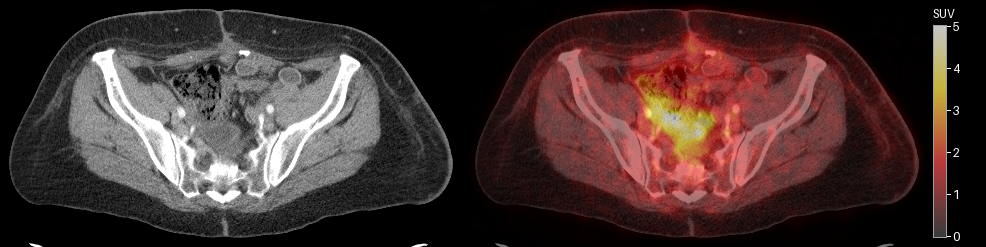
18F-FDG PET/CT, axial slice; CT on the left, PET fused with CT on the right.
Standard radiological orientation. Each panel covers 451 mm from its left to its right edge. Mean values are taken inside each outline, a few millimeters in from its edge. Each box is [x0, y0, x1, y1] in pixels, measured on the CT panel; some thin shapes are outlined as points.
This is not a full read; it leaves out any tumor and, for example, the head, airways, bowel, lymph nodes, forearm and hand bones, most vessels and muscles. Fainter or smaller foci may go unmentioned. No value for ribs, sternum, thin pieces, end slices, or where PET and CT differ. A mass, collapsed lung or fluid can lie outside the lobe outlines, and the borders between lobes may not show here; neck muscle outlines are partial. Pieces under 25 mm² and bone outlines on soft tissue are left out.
Pelvis.
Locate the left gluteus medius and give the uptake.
Outline 365,85 372,86 377,97 375,136 366,144 341,148 309,164 299,164 305,149 314,140 353,115; SUVmean 0.8.
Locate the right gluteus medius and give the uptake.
Outline 80,83 87,86 93,104 114,126 144,146 149,157 147,161 139,161 113,145 82,141 74,135 70,127 71,97; SUVmean 0.7.
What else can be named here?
Right iliac artery: [177, 106, 184, 116]
Left iliopsoas: [271, 65, 338, 124]; SUVmean 1.0
Right ilium: outline 108,49 112,49 113,68 130,104 144,116 160,123 169,134 178,171 175,182 161,172 139,132 110,101 104,71 93,59 94,54; SUVmean 1.0
Left gluteus maximus: outline 351,152 361,152 364,156 363,164 355,172 310,188 281,204 268,204 268,197 297,174; SUVmean 0.8
Right iliac vein: [171, 114, 180, 124]
Left iliac vein: [264, 116, 273, 128]
Right gluteus minimus: outline 93,69 99,72 107,98 133,133 117,124 97,101 90,85 90,72; SUVmean 0.9
Right iliopsoas: [119, 68, 173, 119]; SUVmean 1.0
Left ilium: outline 344,54 360,64 347,82 340,110 304,140 289,173 280,182 271,184 270,159 277,139 288,126 312,116 327,101 341,73 341,56; SUVmean 1.1
Sacrum: [173, 137, 275, 202]; SUVmean 1.5
Right deep back muscles: [197, 197, 213, 204]
Left deep back muscles: [237, 197, 250, 207]
Left gluteus minimus: outline 354,76 360,77 361,84 353,107 346,118 319,131 321,126 341,110; SUVmean 0.8
Left iliac artery: [267, 105, 273, 113]
Right gluteus maximus: outline 80,145 112,152 167,180 178,189 186,205 173,207 139,188 94,172 82,159; SUVmean 0.8
Further areas of uptake in the abdomen or pelvis: [197, 111, 215, 125] and [227, 129, 235, 136]; highest among them: peak above SUV 5, the top of the scale.